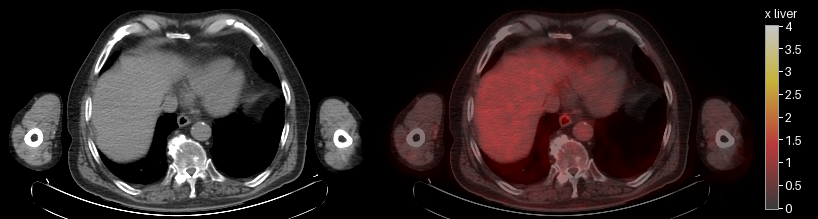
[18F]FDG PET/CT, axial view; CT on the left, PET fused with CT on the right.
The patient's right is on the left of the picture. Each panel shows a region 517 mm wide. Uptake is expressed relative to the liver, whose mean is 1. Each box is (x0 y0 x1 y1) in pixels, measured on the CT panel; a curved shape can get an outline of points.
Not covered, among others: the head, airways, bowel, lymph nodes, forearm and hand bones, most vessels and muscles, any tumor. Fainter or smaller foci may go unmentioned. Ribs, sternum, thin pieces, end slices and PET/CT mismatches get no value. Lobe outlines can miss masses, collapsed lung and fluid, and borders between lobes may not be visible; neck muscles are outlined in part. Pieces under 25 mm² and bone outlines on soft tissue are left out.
Level of the lung bases and upper abdomen.
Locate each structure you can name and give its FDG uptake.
Structures:
- Liver: (93 54 183 159); mean uptake on this slice 1.0 times the whole liver's mean
- Left lower lobe: (210 98 284 177); mean uptake 0.2 times the liver's
- Right lower lobe: outline 164,114 175,115 176,123 176,127 165,138 166,168 164,173 145,184 127,181 112,173 102,161 100,153 119,164 138,162 150,153 157,122; mean uptake 0.5 times the liver's
- Right middle lobe: (101 55 115 71)
- Left upper lobe: (251 46 279 86)
- Myocardium: (202 67 246 115)
- Right ventricle: (181 57 233 96)
- Aorta: (191 122 211 140); mean uptake 0.8 times the liver's
- Inferior vena cava: (161 95 177 112)
- Left deep back muscles: (197 183 233 197); mean uptake 0.3 times the liver's
- Right deep back muscles: (148 185 188 201); mean uptake 0.4 times the liver's
- Left humerus: (334 130 351 147); mean uptake 0.2 times the liver's
- Right humerus: (25 128 42 146); mean uptake 0.2 times the liver's
- Sternum: (176 34 186 37)
- Vertebrae (parts of two levels): (170 139 206 183) and (190 181 193 196)
- Right ribs: (95 46 111 73) and (86 99 90 119) and (89 141 98 161) and (166 165 175 179) and (116 181 138 194)
- Left ribs: (282 82 289 103) and (281 125 288 145) and (206 160 223 180) and (245 171 269 186)